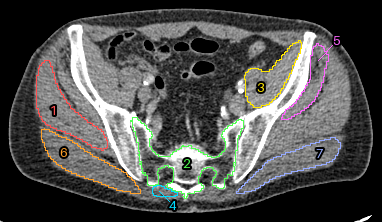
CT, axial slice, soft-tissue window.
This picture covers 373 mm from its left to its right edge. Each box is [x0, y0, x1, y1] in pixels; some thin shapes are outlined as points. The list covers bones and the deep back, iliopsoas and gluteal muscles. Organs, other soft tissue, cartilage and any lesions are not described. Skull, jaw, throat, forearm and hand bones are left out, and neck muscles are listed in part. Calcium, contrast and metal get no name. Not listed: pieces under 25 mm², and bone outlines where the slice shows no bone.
Pelvis.
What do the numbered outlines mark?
1: right gluteus medius
2: sacrum
3: left iliopsoas
4: right deep back muscles
5: left gluteus minimus
6: right gluteus maximus
7: left gluteus maximus
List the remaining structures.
Left ilium: outline 305,32 312,32 315,36 303,90 272,123 251,170 235,182 236,154 244,130 244,117 269,105 289,82 301,53
Right ilium: outline 71,25 81,26 81,47 90,82 104,99 131,115 129,127 137,149 138,173 135,178 122,167 101,115 73,78 68,38
Left deep back muscles: [204, 191, 215, 198]
Left gluteus medius: outline 329,59 337,60 346,83 346,111 340,124 326,133 267,151 269,143 290,120 321,98 329,81
Right gluteus minimus: outline 64,42 70,76 97,114 97,121 73,104 59,82 56,54
Right iliopsoas: [85, 45, 140, 105]